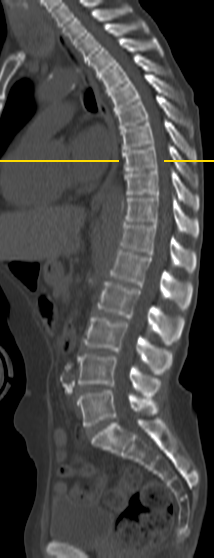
Sagittal CT along the spine; the yellow line, broken over the vertebra, marks the level of the next picture.
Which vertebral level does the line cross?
The line crosses the T9 vertebral body.
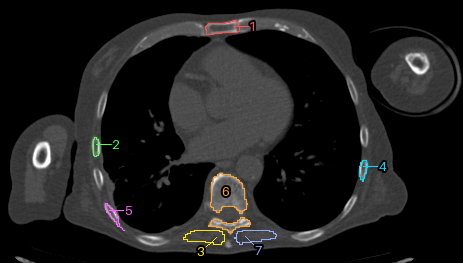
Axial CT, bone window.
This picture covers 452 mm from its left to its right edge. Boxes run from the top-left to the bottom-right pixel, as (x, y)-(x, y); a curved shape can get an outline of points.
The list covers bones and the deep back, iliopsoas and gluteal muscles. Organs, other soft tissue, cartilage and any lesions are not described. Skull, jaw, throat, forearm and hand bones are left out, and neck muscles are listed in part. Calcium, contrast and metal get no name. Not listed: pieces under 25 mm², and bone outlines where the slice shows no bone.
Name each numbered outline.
1: sternum
2: right 6th rib
3: right deep back muscles
4: left 7th rib
5: right 8th rib
6: T9 vertebra
7: left deep back muscles
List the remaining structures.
Part of T8: (225, 240)-(230, 247)
Left 4th rib: (276, 23)-(316, 42)
Left 5th rib: (347, 77)-(356, 104)
Left 6th rib: (360, 126)-(367, 147)
Left 8th rib: (339, 196)-(355, 219)
Left 9th rib: (291, 230)-(323, 239)
Right 4th rib: (131, 32)-(162, 55)
Right 5th rib: (97, 93)-(105, 118)
Right 7th rib: (94, 170)-(102, 189)
Right 9th rib: (137, 236)-(169, 246)
Left humerus: (405, 52)-(429, 75)
Right humerus: (32, 140)-(51, 169)